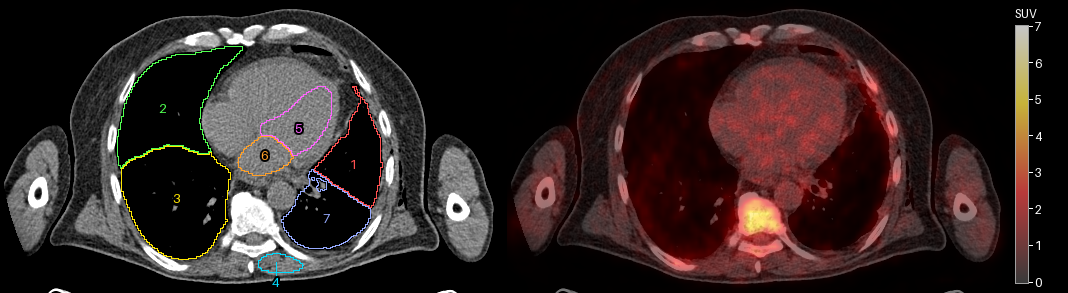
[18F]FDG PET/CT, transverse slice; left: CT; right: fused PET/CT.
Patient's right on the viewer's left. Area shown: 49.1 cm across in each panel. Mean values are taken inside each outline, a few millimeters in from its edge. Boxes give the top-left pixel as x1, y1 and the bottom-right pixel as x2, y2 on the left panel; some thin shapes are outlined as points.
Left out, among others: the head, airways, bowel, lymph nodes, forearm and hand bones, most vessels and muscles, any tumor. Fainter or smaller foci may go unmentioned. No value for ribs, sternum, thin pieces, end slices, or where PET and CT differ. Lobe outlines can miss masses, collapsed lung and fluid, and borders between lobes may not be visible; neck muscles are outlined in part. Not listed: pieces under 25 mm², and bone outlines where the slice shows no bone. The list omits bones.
Thoracic level.
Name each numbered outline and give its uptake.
1: left upper lobe, SUVmean about 0.6
2: right middle lobe, SUVmean about 0.5
3: right lower lobe, SUVmean about 0.8
4: left deep back muscles, SUVmean about 0.9
5: left ventricle, SUVmean about 1.4
6: left atrium, SUVmean about 1.4
7: left lower lobe, SUVmean about 0.5
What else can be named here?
Myocardium: outline 315,77 331,80 339,89 339,121 333,139 322,155 313,161 297,162 294,156 310,149 328,127 332,115 332,92 325,85 317,85 279,115 259,125 258,120 294,86; SUVmean about 1.3
Right atrium: x1=201 y1=94 x2=254 y2=155; SUVmean about 1.2
Right ventricle: x1=229 y1=60 x2=317 y2=122; SUVmean about 1.2
Aorta: x1=268 y1=180 x2=296 y2=210; SUVmean about 1.3
Right deep back muscles: x1=209 y1=253 x2=247 y2=272; SUVmean about 1.2